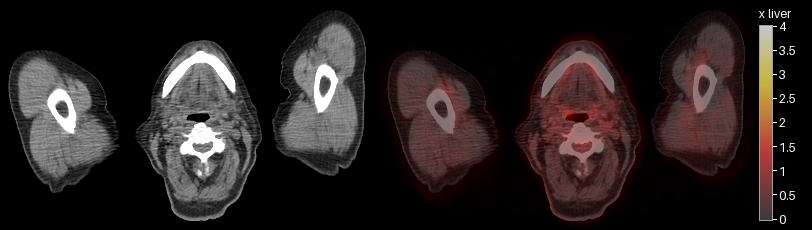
[18F]FDG PET/CT, transverse slice; left: CT; right: fused PET/CT.
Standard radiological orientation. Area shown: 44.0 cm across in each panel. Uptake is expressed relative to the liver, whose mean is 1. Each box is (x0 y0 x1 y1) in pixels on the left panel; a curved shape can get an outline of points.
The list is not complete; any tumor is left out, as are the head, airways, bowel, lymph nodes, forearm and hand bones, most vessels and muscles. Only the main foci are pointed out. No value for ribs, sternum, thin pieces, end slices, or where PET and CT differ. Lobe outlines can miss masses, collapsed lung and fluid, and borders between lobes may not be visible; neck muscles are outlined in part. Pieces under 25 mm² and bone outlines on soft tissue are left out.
Level of the upper cervical spine.
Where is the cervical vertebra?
At (180 125 223 162).
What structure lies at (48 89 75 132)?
Right humerus, about 0.2 x liver.
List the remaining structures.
Left humerus: (314 65 336 111); about 0.3 x liver